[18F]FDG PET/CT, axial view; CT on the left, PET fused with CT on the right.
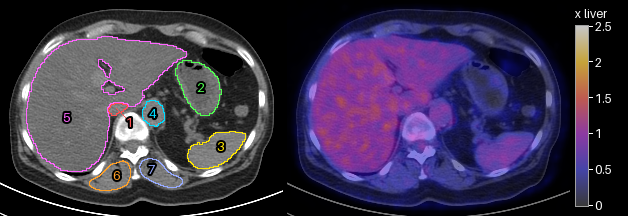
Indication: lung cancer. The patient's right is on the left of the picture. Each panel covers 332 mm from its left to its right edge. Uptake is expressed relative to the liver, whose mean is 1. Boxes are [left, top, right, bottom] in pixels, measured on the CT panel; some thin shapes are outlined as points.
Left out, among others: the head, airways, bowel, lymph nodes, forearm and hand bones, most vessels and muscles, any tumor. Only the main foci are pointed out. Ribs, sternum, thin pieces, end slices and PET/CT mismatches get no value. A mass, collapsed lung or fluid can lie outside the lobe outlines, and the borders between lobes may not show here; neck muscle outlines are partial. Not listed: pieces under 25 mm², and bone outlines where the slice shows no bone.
Abdomen.
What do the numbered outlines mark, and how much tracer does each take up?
1: inferior vena cava
2: stomach, mean uptake 0.3 times the liver's
3: spleen, mean uptake 0.8 times the liver's
4: aorta, mean uptake 0.8 times the liver's
5: liver, here 1.0 times the whole liver's mean
6: right deep back muscles, mean uptake 0.5 times the liver's
7: left deep back muscles, mean uptake 0.4 times the liver's
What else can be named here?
Portal and splenic vein: [184, 122, 201, 140] and [105, 86, 114, 93]
Vertebrae (parts of two levels): [116, 124, 147, 140] and [121, 149, 147, 163] and [133, 172, 138, 178]
Right ribs: [43, 38, 60, 53] and [22, 83, 28, 99] and [23, 131, 32, 149] and [92, 163, 103, 174] and [55, 172, 74, 180]
Left ribs: [238, 48, 253, 66] and [259, 92, 264, 106] and [244, 131, 254, 149] and [165, 161, 177, 170] and [200, 168, 221, 176]